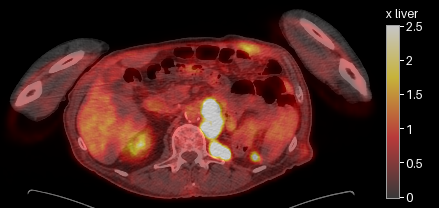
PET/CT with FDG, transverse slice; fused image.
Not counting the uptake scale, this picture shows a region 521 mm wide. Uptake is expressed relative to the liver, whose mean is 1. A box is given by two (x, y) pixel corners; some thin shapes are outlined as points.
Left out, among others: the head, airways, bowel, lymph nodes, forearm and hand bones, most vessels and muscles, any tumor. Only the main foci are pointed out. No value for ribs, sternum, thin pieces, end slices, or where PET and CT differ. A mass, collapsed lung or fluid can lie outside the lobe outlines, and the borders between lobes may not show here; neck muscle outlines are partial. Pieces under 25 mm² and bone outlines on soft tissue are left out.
Abdomen.
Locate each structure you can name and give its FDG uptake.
Gallbladder (101, 66)-(134, 96): mean uptake 0.6 times the liver's. Right kidney: (135, 136)-(148, 151). Liver, (76, 74)-(148, 165) and (120, 51)-(158, 73), here 1.0 times the whole liver's mean. The pancreas is at (161, 84)-(186, 103), mean uptake 0.7 times the liver's. Spleen (257, 105)-(298, 165): mean uptake 0.9 times the liver's. Aorta (184, 106)-(198, 121): mean uptake 1.0 times the liver's. Inferior vena cava: (160, 105)-(175, 113). Left deep back muscles (197, 165)-(246, 190): mean uptake 0.4 times the liver's. Right deep back muscles, (136, 170)-(187, 191), mean uptake 0.4 times the liver's. Left psoas (209, 136)-(221, 152): no mean, as the focus overlaps it. The right psoas is at (164, 145)-(169, 155). Vertebra outline (186, 124) (197, 127) (203, 133) (207, 153) (222, 160) (222, 164) (210, 161) (206, 169) (195, 160) (198, 156) (195, 150) (185, 150) (179, 156) (184, 161) (176, 171) (173, 172) (170, 166) (155, 168) (155, 165) (173, 155) (173, 134) (178, 127): mean uptake 0.7 times the liver's. The right ribs are at (79, 138)-(85, 149) and (115, 170)-(127, 176). Left ribs: (296, 88)-(302, 102) and (289, 138)-(296, 150) and (253, 166)-(265, 171).
Increased uptake in or close to the right kidney lies at (137, 142)-(142, 146); peak uptake 2.4 times the liver's mean.
There is a focus of increased uptake at the edge of the left psoas (peak over 2.5 x liver, where the scale ends), at (210, 142)-(230, 159).
There is increased uptake at (200, 99)-(222, 138) and (252, 154)-(257, 160) (brightest of these: peak over 2.5 x liver, where the scale ends).